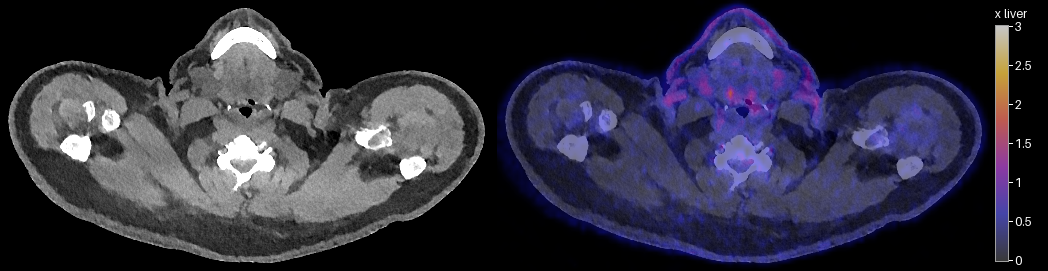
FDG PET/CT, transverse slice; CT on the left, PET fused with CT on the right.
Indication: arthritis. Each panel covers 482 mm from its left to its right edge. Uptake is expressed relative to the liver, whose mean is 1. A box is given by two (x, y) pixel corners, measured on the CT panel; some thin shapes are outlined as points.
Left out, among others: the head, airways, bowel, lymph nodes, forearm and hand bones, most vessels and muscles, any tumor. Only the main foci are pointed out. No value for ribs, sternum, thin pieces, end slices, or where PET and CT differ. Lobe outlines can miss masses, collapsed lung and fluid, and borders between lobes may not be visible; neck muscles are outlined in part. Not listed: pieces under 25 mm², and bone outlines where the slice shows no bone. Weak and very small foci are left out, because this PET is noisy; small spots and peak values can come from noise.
Level of the middle cervical spine.
Outlined structures:
- Left deep back muscles (part): (253, 176)-(270, 192)
- Left clavicle: (347, 124)-(391, 148); mean uptake 0.5 times the liver's
- Right clavicle: (102, 110)-(128, 129); mean uptake 0.5 times the liver's
- Left scapula: (400, 158)-(423, 181); mean uptake 0.3 times the liver's
- Right scapula: (63, 138)-(90, 164) and (73, 102)-(93, 120); mean uptake 0.3 times the liver's
- Cervical vertebrae (parts of three levels): (237, 136)-(247, 141) and (215, 141)-(273, 183) and (261, 142)-(273, 157) and (265, 156)-(274, 163); mean uptake 0.5 times the liver's